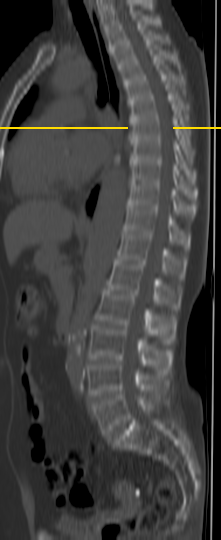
The yellow line on this side view shows where the following axial slice lies.
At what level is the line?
The line runs through the body of T7.
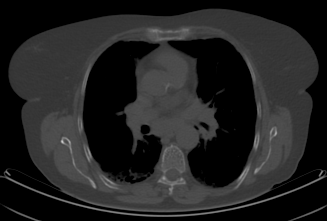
CT, axial slice, bone window.
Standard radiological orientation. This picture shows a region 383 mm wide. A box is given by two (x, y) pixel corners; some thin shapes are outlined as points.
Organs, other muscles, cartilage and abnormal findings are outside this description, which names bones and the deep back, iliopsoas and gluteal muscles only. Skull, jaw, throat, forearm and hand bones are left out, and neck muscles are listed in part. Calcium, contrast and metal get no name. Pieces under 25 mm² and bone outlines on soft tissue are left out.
[{"structure": "part of T6", "location": "(169, 187)-(172, 193)"}, {"structure": "T7 vertebra", "location": "(161, 145)-(185, 172) and (158, 176)-(185, 186)"}, {"structure": "left 4th rib", "location": "(247, 60)-(255, 82)"}, {"structure": "left 5th rib", "location": "(257, 103)-(260, 117)"}, {"structure": "left 6th rib", "location": "(253, 133)-(258, 150)"}, {"structure": "left 7th rib", "location": "(234, 165)-(249, 188)"}, {"structure": "right 4th rib", "location": "(81, 65)-(90, 94)"}, {"structure": "right 5th rib", "location": "(78, 117)-(81, 133)"}, {"structure": "right 6th rib", "location": "(84, 145)-(91, 162)"}, {"structure": "right 7th rib", "location": "(99, 175)-(118, 188)"}, {"structure": "sternum", "location": "(155, 30)-(184, 40)"}, {"structure": "left scapula", "location": "(255, 127)-(276, 172)"}, {"structure": "right scapula", "location": "(61, 137)-(95, 187)"}, {"structure": "left deep back muscles", "location": "(174, 186)-(201, 200)"}, {"structure": "right deep back muscles", "location": "(141, 184)-(167, 197)"}]